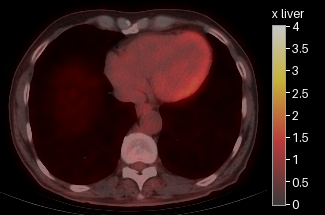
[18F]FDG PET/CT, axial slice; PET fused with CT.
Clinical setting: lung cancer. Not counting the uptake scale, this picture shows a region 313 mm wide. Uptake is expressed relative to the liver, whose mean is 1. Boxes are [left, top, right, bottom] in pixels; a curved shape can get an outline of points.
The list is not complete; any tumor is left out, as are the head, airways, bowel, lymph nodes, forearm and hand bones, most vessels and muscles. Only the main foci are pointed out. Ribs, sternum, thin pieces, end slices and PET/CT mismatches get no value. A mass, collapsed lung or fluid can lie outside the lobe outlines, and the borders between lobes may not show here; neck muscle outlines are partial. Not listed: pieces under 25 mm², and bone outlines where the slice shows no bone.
Thoracic level.
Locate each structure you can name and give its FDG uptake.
Anatomy and uptake:
Left lower lobe: [158, 67, 240, 177]; mean uptake 0.2 times the liver's
Right lower lobe: [28, 60, 135, 184]; mean uptake 0.3 times the liver's
Right middle lobe: [35, 26, 122, 70]; mean uptake 0.2 times the liver's
Left upper lobe: [209, 35, 235, 71]
Myocardium: outline 190,32 201,36 210,47 211,65 208,75 201,87 190,97 172,102 162,100 152,89 151,75 167,48 180,36; mean uptake 0.9 times the liver's
Right atrium: [105, 58, 145, 97]; mean uptake 0.8 times the liver's
Left ventricle: [161, 39, 205, 92]; mean uptake 0.9 times the liver's
Right ventricle: [120, 33, 181, 79]; mean uptake 0.7 times the liver's
Aorta: [140, 110, 162, 134]; mean uptake 0.7 times the liver's
Inferior vena cava: [114, 89, 144, 103]
Left deep back muscles: [144, 179, 186, 196]; mean uptake 0.4 times the liver's
Right deep back muscles: [98, 181, 135, 197]; mean uptake 0.4 times the liver's
Sternum: [130, 25, 137, 32]
Vertebrae (parts of two levels): [121, 134, 156, 163] and [144, 167, 153, 171] and outline 152,170 156,173 149,176 142,183 140,188 134,179 123,176 124,171 132,172 140,176
Right ribs: [32, 43, 46, 61] and [24, 84, 29, 103] and [27, 124, 31, 142] and [37, 160, 52, 178] and [71, 186, 88, 191]
Left ribs: [210, 29, 226, 43] and [236, 62, 245, 78] and [242, 98, 245, 115] and [232, 137, 241, 156] and [196, 174, 216, 185]